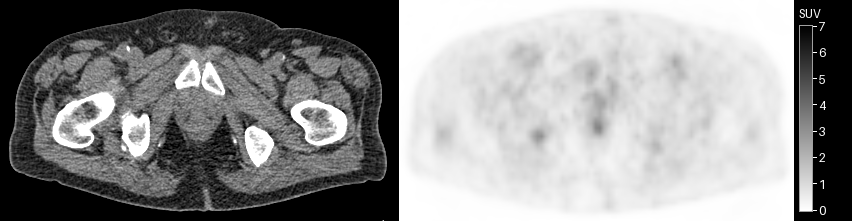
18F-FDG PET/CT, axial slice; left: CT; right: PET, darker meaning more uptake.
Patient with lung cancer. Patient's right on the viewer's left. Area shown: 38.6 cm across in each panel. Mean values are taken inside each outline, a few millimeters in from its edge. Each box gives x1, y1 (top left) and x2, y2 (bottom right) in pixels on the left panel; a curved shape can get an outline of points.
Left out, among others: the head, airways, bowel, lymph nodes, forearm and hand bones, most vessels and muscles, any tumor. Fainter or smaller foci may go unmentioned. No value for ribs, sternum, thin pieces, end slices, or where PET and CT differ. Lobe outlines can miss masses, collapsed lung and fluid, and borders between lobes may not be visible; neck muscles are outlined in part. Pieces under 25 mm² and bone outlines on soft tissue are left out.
The slice passes through the pelvis.
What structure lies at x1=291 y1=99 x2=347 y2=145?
Left femur, SUVmean 0.7.
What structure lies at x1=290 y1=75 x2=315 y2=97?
Left iliopsoas, SUVmean 1.1.
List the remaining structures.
Left pubic body: x1=202 y1=61 x2=224 y2=96; SUVmean 1.7
Left gluteus maximus: x1=222 y1=144 x2=359 y2=193; SUVmean 0.8
Right iliopsoas: x1=82 y1=57 x2=115 y2=85; SUVmean 0.9
Right ischium: x1=122 y1=115 x2=148 y2=157; SUVmean 1.7
Right femur: x1=52 y1=90 x2=114 y2=147; SUVmean 0.8
Left ischium: x1=245 y1=126 x2=273 y2=166; SUVmean 1.4
Right femoral vein: x1=131 y1=50 x2=139 y2=57
Right pubic body: x1=176 y1=60 x2=199 y2=89; SUVmean 1.9
Right gluteus maximus: x1=43 y1=146 x2=176 y2=194; SUVmean 0.7
Right femoral artery: x1=117 y1=44 x2=128 y2=57